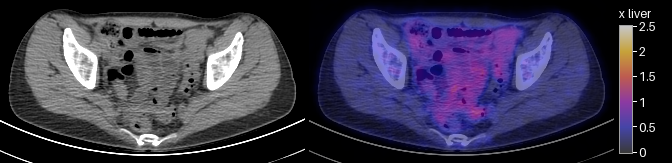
[18F]FDG PET/CT, axial view; CT on the left, PET fused with CT on the right.
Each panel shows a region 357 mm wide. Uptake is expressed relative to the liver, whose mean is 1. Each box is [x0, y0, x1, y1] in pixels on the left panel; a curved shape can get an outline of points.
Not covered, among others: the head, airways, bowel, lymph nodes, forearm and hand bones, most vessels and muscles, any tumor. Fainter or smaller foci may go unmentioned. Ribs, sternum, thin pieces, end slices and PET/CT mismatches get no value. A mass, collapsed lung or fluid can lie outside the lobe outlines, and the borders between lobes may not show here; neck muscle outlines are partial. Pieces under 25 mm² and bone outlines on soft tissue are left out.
Pelvic level.
| Structure | Location | Uptake |
|---|---|---|
| left external iliac artery | [200, 41, 207, 50] | - |
| right external iliac artery | [98, 36, 106, 45] | - |
| left external iliac vein | [197, 49, 203, 60] | - |
| right external iliac vein | [103, 45, 109, 59] | - |
| left gluteus maximus | outline 271,87 267,100 255,110 220,121 193,134 185,133 184,128 190,121 217,102 | mean uptake 0.3 times the liver's |
| right gluteus maximus | outline 30,80 98,108 123,135 112,134 91,122 46,108 33,94 | mean uptake 0.3 times the liver's |
| left gluteus medius | [225, 31, 277, 95] | mean uptake 0.3 times the liver's |
| right gluteus medius | [26, 29, 58, 88] | mean uptake 0.3 times the liver's |
| left gluteus minimus | outline 251,33 255,33 255,60 237,81 228,85 244,58 246,39 | mean uptake 0.3 times the liver's |
| right gluteus minimus | outline 51,26 57,30 59,54 74,81 63,76 49,59 46,38 | mean uptake 0.3 times the liver's |
| left iliopsoas | [210, 20, 243, 52] | mean uptake 0.3 times the liver's |
| right iliopsoas | outline 65,18 75,22 98,42 100,49 97,54 81,45 73,33 62,24 61,21 | mean uptake 0.3 times the liver's |
| left ilium | [207, 33, 243, 89] | mean uptake 0.5 times the liver's |
| right ilium | [63, 29, 96, 88] | mean uptake 0.5 times the liver's |
| sacrum | outline 121,129 136,136 147,134 161,139 172,134 175,136 164,139 158,144 153,144 149,141 139,144 134,137 121,131 | - |